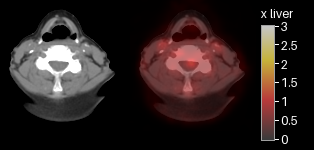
FDG PET/CT, axial view; left: CT; right: fused PET/CT.
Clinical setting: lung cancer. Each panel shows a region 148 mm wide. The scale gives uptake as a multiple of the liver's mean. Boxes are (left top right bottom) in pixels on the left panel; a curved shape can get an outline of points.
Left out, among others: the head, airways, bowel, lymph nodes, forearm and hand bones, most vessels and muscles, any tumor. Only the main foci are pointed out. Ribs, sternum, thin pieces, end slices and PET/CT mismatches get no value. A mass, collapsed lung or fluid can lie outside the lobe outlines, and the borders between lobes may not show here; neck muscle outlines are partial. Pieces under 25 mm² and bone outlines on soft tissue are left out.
Level of the middle cervical spine.
On this slice:
- Cervical vertebrae (parts of three levels): (52 46 66 53) and (36 49 80 82) and (54 83 61 90)